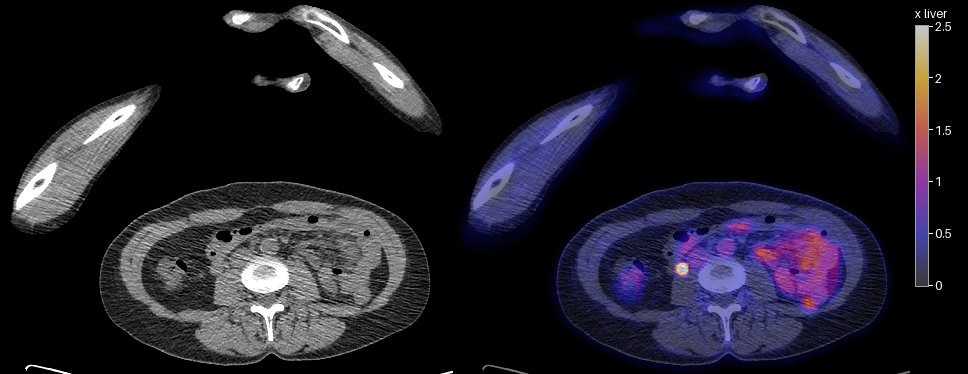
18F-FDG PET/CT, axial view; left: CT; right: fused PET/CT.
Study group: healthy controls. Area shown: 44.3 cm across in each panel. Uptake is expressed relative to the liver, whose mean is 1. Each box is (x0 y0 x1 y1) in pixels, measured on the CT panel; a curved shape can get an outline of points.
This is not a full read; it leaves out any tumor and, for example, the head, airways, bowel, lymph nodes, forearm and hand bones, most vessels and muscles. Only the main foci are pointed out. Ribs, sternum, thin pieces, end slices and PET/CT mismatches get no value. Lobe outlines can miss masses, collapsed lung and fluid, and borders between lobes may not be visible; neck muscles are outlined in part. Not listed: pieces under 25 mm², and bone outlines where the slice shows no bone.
Abdomen.
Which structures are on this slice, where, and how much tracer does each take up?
Aorta, (260 237 279 255), about 0.8 x liver. IVC: (234 250 250 258). The left paraspinal muscles are at (276 309 339 351), about 0.2 x liver. Right paraspinal muscles (199 315 266 353): about 0.2 x liver. Left psoas muscle (291 261 316 299): about 0.2 x liver. Right psoas muscle (214 269 241 305): about 0.2 x liver. The vertebra is at (242 261 287 293) and outline 253,304 265,309 269,309 274,304 282,304 282,310 276,310 272,315 272,339 268,339 265,317 258,311 251,311.
Further areas of uptake in the abdomen or pelvis: (219 263 230 274); peak above the display maximum of 2.5 x liver.